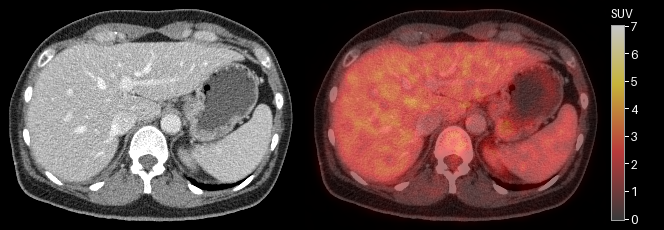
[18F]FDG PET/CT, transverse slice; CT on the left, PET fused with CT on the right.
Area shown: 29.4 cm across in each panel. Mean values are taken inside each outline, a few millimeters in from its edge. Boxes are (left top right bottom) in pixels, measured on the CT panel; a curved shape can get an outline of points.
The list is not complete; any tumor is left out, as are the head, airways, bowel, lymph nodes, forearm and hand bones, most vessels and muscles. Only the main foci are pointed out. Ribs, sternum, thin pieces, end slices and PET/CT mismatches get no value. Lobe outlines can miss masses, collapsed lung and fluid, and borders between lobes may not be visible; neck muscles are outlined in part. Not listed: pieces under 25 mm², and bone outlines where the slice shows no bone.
The slice passes through the abdomen.
The left kidney is at (179 151 192 166). The liver is at (27 42 241 179), SUVmean 2.7. The left lower lobe is at (190 179 234 189). Spleen, (192 104 271 181), SUVmean 2.2. Stomach (182 64 258 141): SUVmean 1.4. Aorta, (161 114 180 133), SUVmean 1.6. Inferior vena cava, (112 111 137 133), SUVmean 1.7. The portal and splenic vein is at (122 79 131 87). Left deep back muscles, (153 177 197 206), SUVmean 0.7. The right deep back muscles are at (95 174 141 201), SUVmean 1.1. The vertebrae (parts of two levels) are at (130 127 166 170) and (132 170 163 192), SUVmean 2.8. Right ribs at (38 51 52 66) and (25 88 30 101) and (24 130 29 144) and (47 173 61 184) and (90 182 103 189). Left ribs: (262 57 269 67) and (276 94 281 107) and (272 134 277 150) and (233 176 252 190) and (188 184 201 193).